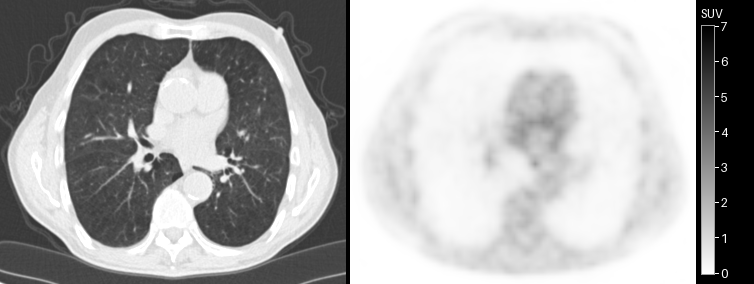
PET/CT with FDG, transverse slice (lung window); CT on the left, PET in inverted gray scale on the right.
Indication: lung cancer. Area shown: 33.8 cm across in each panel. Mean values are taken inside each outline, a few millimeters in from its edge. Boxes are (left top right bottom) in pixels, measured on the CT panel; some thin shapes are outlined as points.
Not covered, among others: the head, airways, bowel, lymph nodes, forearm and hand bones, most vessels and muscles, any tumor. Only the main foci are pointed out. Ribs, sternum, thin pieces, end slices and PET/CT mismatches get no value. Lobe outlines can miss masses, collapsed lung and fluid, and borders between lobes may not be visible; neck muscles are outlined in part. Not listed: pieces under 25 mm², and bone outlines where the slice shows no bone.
Chest.
The lower lobe of the left lung is at (194 149 289 246), mean SUV 0.3. The lower lobe of the right lung is at (65 152 182 246), mean SUV 0.3. The middle lobe of the right lung is at (65 93 155 160), mean SUV 0.4. The upper lobe of the left lung is at (191 36 290 152), mean SUV 0.3. Upper lobe of the right lung (71 33 188 103): mean SUV 0.2. The left atrium is at (169 120 208 155), mean SUV 1.9. Aorta (160 80 195 111) and (183 172 212 200): mean SUV 1.6. Pulmonary artery, (197 73 225 111), mean SUV 1.7. Left paraspinal muscles (179 249 215 265): mean SUV 1.0. The right paraspinal muscles are at (142 249 168 265), mean SUV 0.9. Left scapula at (292 169 319 214). Right scapula at (31 153 59 206). Sternum: (161 24 198 38). Vertebrae (parts of two levels): (154 204 156 220) and (160 221 182 226) and (179 232 192 242) and (156 233 168 242) and (157 241 190 260). Right ribs at (65 63 84 97) and (56 113 64 131) and (56 147 62 165) and (60 181 70 211) and (76 225 93 248) and (129 225 155 253). Left ribs: (263 50 282 82) and (290 112 296 134) and (291 149 298 165) and (286 175 295 200) and (266 212 284 242) and outline 193,223 204,240 212,245 236,252 219,255 208,251 192,235 190,227.